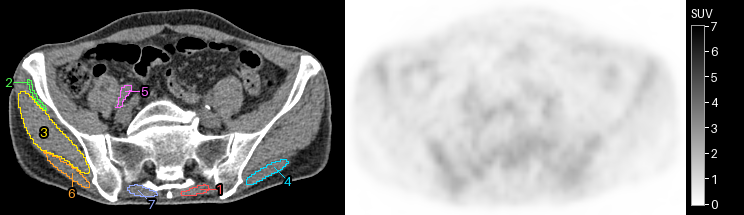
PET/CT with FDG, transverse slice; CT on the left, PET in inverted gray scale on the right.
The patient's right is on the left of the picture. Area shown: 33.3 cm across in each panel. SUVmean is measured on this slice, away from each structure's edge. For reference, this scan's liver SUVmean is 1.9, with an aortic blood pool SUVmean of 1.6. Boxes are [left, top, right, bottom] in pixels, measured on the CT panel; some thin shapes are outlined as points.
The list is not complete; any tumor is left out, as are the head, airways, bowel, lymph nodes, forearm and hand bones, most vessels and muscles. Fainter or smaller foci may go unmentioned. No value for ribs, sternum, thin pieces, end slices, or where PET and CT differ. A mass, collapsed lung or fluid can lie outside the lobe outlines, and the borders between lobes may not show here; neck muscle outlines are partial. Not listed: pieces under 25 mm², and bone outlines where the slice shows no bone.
The slice passes through the pelvis.
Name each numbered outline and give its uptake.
1: left deep back muscles
2: right gluteus minimus
3: right gluteus medius, SUVmean 0.6
4: left gluteus maximus, SUVmean 0.6
5: right iliac artery
6: right gluteus maximus, SUVmean 0.6
7: right deep back muscles
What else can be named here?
Left iliac artery: [206, 100, 213, 109]
Left iliac vein: [198, 108, 220, 127]; SUVmean 1.3, below the liver
Right iliac vein: [115, 104, 131, 123]
Left gluteus medius: outline 314,87 320,88 322,107 316,129 308,141 272,156 259,169 247,172 247,165 264,139 303,104; SUVmean 0.7
Left iliacus: outline 292,70 296,71 296,79 282,107 263,123 248,130 238,129 235,120 270,97; SUVmean 0.7
Left psoas: [209, 79, 242, 116]; SUVmean 0.6
Right iliopsoas: [49, 77, 119, 132]; SUVmean 0.7
Left ilium: outline 306,54 316,60 319,69 306,79 296,103 274,120 254,147 234,192 221,198 214,174 229,158 235,133 254,133 283,107 294,90 301,56; SUVmean 1.7
Right ilium: outline 33,53 42,53 46,86 60,113 83,133 102,134 109,163 120,174 116,200 110,201 101,195 92,181 94,171 80,140 38,95 33,77 23,66 24,59; SUVmean 1.7
Sacrum: [107, 124, 232, 196]; SUVmean 1.6
Vertebra: [129, 101, 192, 131]; SUVmean 1.6